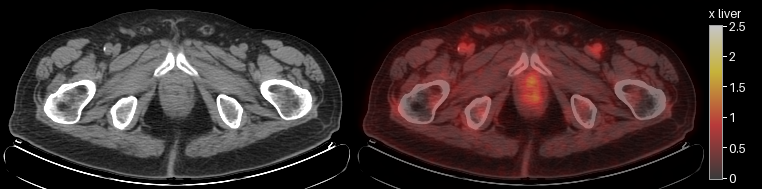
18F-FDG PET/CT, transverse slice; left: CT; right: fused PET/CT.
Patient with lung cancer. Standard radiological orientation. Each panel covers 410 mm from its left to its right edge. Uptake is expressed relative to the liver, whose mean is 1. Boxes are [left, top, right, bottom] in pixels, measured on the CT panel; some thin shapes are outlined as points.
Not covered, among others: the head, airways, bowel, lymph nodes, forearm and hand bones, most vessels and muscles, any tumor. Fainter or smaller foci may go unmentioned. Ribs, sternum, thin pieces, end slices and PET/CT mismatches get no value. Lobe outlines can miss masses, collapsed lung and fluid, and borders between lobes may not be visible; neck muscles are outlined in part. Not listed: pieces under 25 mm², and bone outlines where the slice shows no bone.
Pelvic level.
Anatomy and uptake:
- Left femoral artery: [241, 45, 246, 49]
- Right femoral artery: [104, 44, 110, 51]
- Left gluteus maximus: [188, 120, 287, 157]; mean uptake 0.3 times the liver's
- Right gluteus maximus: [63, 126, 161, 156]; mean uptake 0.3 times the liver's
- Left iliopsoas: [259, 55, 279, 75]; mean uptake 0.3 times the liver's
- Right iliopsoas: [74, 55, 96, 76]; mean uptake 0.3 times the liver's
- Left ischium: [217, 95, 242, 128]; mean uptake 0.4 times the liver's
- Left pubic bone: [176, 52, 197, 77]
- Right ischium: [111, 96, 136, 128]; mean uptake 0.5 times the liver's
- Right pubic body: [154, 53, 174, 76]
- Left femur: [261, 79, 311, 119]; mean uptake 0.2 times the liver's
- Right femur: [44, 79, 95, 124]; mean uptake 0.2 times the liver's